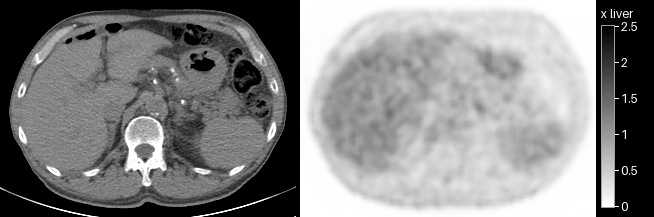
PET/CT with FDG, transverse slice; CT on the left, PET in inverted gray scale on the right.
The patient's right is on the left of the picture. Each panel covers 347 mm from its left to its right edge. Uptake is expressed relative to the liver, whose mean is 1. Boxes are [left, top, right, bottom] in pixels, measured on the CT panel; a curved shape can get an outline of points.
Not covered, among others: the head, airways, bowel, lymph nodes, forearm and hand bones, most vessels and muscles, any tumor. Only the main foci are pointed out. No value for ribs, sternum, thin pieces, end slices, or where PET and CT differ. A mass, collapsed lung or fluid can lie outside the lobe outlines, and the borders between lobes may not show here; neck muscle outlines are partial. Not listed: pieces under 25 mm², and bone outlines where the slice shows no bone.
Abdominal level.
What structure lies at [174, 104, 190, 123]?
Left adrenal gland.
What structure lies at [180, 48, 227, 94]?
Stomach, mean uptake 0.9 times the liver's.
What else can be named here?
Pancreas: [212, 89, 240, 114] and [179, 78, 195, 96] and [146, 57, 170, 66]; mean uptake 0.6 times the liver's
Left deep back muscles: [153, 166, 214, 195]; mean uptake 0.4 times the liver's
Right ribs: [33, 54, 40, 63] and [18, 83, 25, 97] and [19, 127, 25, 143] and [46, 166, 59, 175] and [84, 169, 98, 175]
Inferior vena cava: [104, 101, 124, 120]; mean uptake 0.9 times the liver's
Left ribs: [257, 55, 265, 63] and [271, 80, 277, 92] and [268, 122, 275, 139] and [229, 166, 244, 175] and [193, 168, 210, 173]
Portal and splenic vein: [82, 83, 95, 89] and [98, 75, 104, 79]
Spleen: [198, 116, 263, 167]; mean uptake 0.8 times the liver's
Aorta: [146, 94, 167, 114]; mean uptake 0.8 times the liver's
Liver: [23, 30, 168, 169]; mean uptake on this slice 1.0 times the whole liver's mean
Right adrenal gland: [107, 120, 119, 144]
Right deep back muscles: [74, 168, 139, 195]; mean uptake 0.5 times the liver's
Vertebrae (parts of two levels): [125, 117, 165, 170] and [132, 158, 157, 185]; mean uptake 0.8 times the liver's